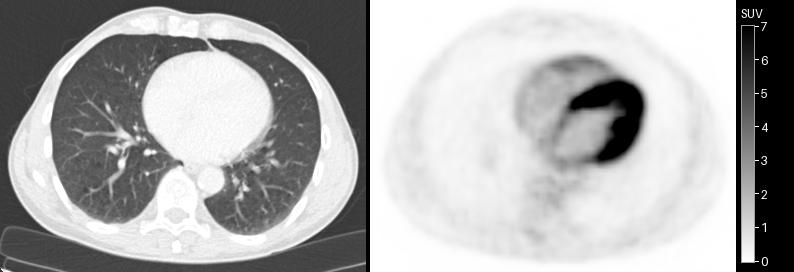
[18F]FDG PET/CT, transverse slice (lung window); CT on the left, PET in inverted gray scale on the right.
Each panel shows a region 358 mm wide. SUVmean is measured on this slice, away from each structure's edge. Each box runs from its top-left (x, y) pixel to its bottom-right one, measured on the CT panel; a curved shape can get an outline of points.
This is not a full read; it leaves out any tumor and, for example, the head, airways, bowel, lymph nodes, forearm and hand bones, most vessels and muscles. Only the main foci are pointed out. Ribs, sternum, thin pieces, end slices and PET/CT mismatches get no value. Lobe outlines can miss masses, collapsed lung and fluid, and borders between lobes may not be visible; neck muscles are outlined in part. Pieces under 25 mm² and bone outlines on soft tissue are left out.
Thoracic level.
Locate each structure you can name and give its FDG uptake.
Anatomy and uptake:
Left lower lobe: (204, 92) to (320, 235); SUVmean 0.6
Right lower lobe: (51, 79) to (182, 222); SUVmean 0.4
Right middle lobe: (63, 34) to (208, 113); SUVmean 0.3
Left upper lobe: outline (212, 39) (242, 40) (267, 46) (293, 63) (313, 91) (298, 93) (272, 115) (274, 97) (258, 72) (227, 51) (214, 47); SUVmean 0.3
Myocardium: outline (251, 79) (260, 80) (270, 89) (273, 99) (271, 118) (251, 144) (236, 153) (228, 153) (226, 148) (245, 136) (257, 122) (260, 97) (248, 93) (227, 104) (198, 100) (209, 92); above SUV 7, the top of the scale
Left atrium: (171, 122) to (225, 159); SUVmean 2.0
Right atrium: (143, 69) to (187, 139); SUVmean 1.8
Left ventricle: (194, 94) to (260, 147); SUVmean 3.6
Right ventricle: (169, 52) to (253, 102); SUVmean 2.7
Aorta: (198, 166) to (223, 193); SUVmean 1.5
Left deep back muscles: (181, 233) to (228, 253); SUVmean 0.7
Right deep back muscles: (124, 231) to (170, 252); SUVmean 0.9
Right scapula: (34, 173) to (43, 185)
Sternum: (171, 20) to (195, 35)
Vertebrae (parts of two levels): (140, 172) to (210, 236) and (172, 242) to (179, 252); SUVmean 1.6
Right ribs: (58, 57) to (76, 76) and (43, 105) to (51, 122) and (44, 137) to (51, 156) and (54, 177) to (70, 208) and (87, 223) to (117, 233)
Left ribs: (306, 72) to (320, 98) and (321, 126) to (330, 148) and (314, 163) to (322, 185) and (286, 199) to (305, 225) and (231, 236) to (263, 242)